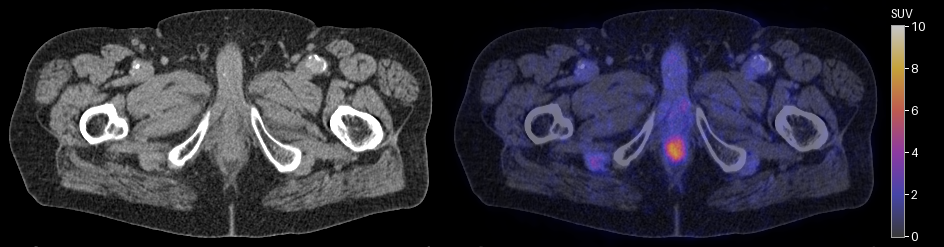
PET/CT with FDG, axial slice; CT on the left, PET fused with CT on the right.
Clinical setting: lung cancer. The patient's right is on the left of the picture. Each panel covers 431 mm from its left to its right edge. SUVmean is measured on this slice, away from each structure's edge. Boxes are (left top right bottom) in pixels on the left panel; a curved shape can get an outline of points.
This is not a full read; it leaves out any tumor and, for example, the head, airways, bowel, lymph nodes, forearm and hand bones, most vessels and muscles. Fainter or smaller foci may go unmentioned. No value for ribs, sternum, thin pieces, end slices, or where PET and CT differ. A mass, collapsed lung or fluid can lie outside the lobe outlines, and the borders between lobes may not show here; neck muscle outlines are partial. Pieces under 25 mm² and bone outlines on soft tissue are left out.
Pelvis.
| Structure | Location | Uptake |
|---|---|---|
| left gluteus maximus | (267 156 401 210) | SUVmean 0.6 |
| right gluteus maximus | (62 157 193 207) | SUVmean 0.5 |
| left iliopsoas | (328 85 343 107) | SUVmean 0.8 |
| left inferior pubic (ischiopubic) ramus and ischium | outline 251,106 256,109 271,137 283,145 299,149 301,155 293,170 280,172 268,158 251,124 | SUVmean 0.7 |
| right inferior pubic (ischiopubic) ramus and ischium | outline 208,111 206,132 195,152 181,165 174,165 168,159 171,149 186,142 196,132 | SUVmean 0.6 |
| left femur | (330 105 383 151) | SUVmean 0.6 |
| right femur | (80 104 127 143) | SUVmean 0.6 |
There is also increased uptake at (221 138 239 160) (peak SUV 7.4 in this picture), outside the named organs.